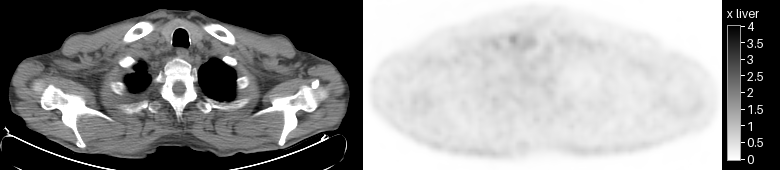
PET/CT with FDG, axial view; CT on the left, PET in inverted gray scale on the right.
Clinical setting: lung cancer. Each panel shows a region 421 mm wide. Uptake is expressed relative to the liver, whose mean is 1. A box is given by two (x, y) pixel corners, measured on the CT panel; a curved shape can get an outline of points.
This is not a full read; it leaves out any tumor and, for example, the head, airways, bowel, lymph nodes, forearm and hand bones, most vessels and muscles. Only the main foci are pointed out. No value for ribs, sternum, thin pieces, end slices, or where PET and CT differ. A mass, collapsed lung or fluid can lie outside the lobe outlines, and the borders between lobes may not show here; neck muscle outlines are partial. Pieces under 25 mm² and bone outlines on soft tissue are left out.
Level of the thoracic inlet.
Left upper lobe (199, 59)-(235, 100): mean uptake 0.3 times the liver's. Left thyroid lobe: (181, 20)-(202, 43). Right thyroid lobe at (162, 19)-(180, 41). Left deep back muscles (185, 105)-(207, 130): mean uptake 0.5 times the liver's. Right deep back muscles, (150, 101)-(174, 129), mean uptake 0.5 times the liver's. Left clavicle (206, 25)-(235, 44): mean uptake 0.3 times the liver's. Right clavicle, (124, 22)-(152, 42), mean uptake 0.5 times the liver's. Left humerus: (310, 81)-(326, 102). Right humerus: (36, 83)-(52, 99). Left scapula, outline (302, 87) (309, 88) (317, 105) (310, 111) (299, 109) (295, 112) (296, 125) (280, 144) (284, 126) (283, 114) (278, 110) (264, 110) (273, 105) (274, 98) (294, 95), mean uptake 0.5 times the liver's. The right scapula is at outline (53, 87) (67, 94) (82, 96) (88, 109) (102, 112) (114, 120) (97, 113) (81, 114) (76, 120) (76, 128) (84, 146) (79, 146) (74, 131) (63, 122) (62, 112) (58, 108) (46, 109) (41, 103), mean uptake 0.6 times the liver's. The vertebrae (parts of three levels) are at (164, 58)-(190, 75) and (160, 75)-(195, 116) and (198, 102)-(209, 112) and (149, 103)-(156, 111). Right ribs: (120, 57)-(134, 67) and (156, 72)-(163, 82) and (113, 83)-(124, 93) and (127, 102)-(148, 111). Left ribs at (223, 57)-(235, 65) and (193, 70)-(196, 81) and (236, 78)-(246, 88) and outline (199, 94) (211, 101) (226, 104) (248, 100) (243, 106) (225, 110) (211, 107) (198, 96).
A focus of increased uptake lies in the lower neck or upper chest, right of the midline, next to the right clavicle, at (148, 37)-(151, 42); peak uptake 1.5 times the liver's mean.